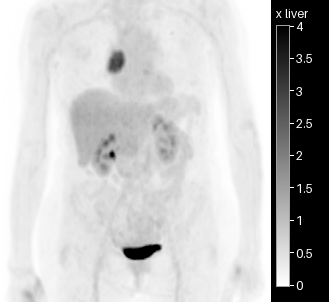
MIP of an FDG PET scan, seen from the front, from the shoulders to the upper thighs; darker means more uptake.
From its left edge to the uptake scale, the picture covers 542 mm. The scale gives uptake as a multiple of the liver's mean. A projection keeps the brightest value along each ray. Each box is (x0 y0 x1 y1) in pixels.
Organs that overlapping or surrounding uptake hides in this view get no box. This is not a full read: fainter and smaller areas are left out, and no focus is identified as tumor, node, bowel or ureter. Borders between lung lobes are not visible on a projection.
[{"structure": "heart", "location": "(108 59 174 107)", "uptake": "peak uptake 1.2 times the liver's mean"}, {"structure": "liver", "location": "(70 89 164 167)", "uptake": "projected value about 1.1 x the liver's mean"}, {"structure": "left kidney", "location": "(146 114 181 167)", "uptake": "peak uptake 1.8 times the liver's mean"}, {"structure": "right kidney", "location": "(89 126 121 177)", "uptake": "peak over 4 x liver, where the scale ends"}, {"structure": "urinary bladder", "location": "(122 244 162 260)", "uptake": "peak over 4 x liver, where the scale ends"}]
There is a focus of increased uptake in the right lung field, in or next to the right lower lobe (peak uptake 3.2 times the liver's mean), at (107 49 125 75).